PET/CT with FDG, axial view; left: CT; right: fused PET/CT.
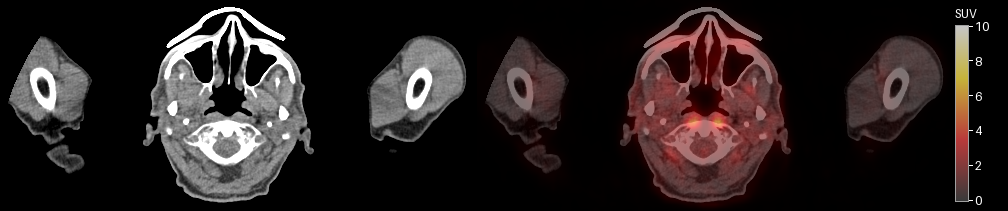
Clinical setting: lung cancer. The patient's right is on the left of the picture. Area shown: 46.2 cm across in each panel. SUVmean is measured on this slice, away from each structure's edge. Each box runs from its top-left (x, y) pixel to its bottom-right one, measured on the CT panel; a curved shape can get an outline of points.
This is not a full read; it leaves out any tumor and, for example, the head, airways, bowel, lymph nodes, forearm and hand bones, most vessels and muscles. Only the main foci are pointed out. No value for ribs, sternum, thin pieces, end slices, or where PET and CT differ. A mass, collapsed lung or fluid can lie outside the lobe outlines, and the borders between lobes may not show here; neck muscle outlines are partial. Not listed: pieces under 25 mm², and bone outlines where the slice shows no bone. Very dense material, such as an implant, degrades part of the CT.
Level of the upper cervical spine.
Anatomy and uptake:
- Left humerus: (406, 67) to (431, 109); SUVmean 0.5
- Right humerus: (30, 67) to (55, 110); SUVmean 0.5
- Cervical vertebrae (parts of two levels): (186, 122) to (260, 164) and (221, 125) to (232, 136); SUVmean 1.8
Focal uptake at the level of the upper neck, left of the midline, next to the spine, at (234, 114) to (248, 126): peak SUV 5.6 in this picture. Focal uptake at the level of the upper neck, near the midline, next to the spine, at (209, 114) to (223, 125): peak SUV 5.2 in this picture. At the edge of a vertebra, degenerative change or muscle can take up FDG; infection, inflammation or a tumor can look the same.